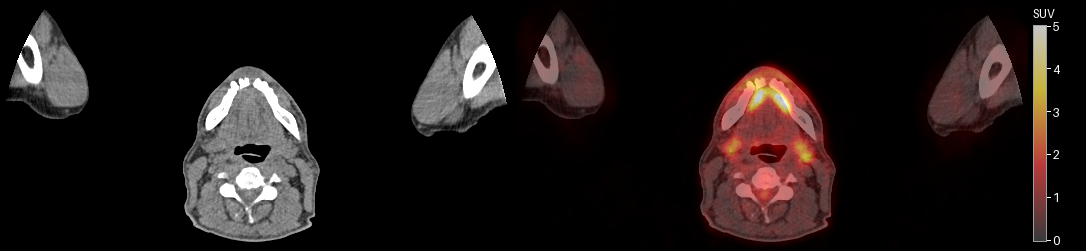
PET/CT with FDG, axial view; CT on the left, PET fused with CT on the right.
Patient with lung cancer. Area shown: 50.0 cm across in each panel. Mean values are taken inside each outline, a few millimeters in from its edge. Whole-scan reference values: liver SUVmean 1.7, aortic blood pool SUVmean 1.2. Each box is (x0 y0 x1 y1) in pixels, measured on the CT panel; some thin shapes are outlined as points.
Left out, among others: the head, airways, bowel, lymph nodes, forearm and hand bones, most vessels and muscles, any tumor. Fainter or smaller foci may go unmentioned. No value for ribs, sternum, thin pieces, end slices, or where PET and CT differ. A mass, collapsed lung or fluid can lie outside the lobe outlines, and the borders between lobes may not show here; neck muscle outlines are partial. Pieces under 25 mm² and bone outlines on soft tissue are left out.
Level of the middle cervical spine.
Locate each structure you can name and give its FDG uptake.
Left humerus (463 45 494 98): mean SUV 0.5. The right humerus is at (18 37 41 83), mean SUV 0.5. The cervical vertebra is at (237 168 263 187) and (218 173 225 178) and (271 174 279 181) and (220 184 240 201) and (255 187 276 201) and (246 207 253 221), mean SUV 1.7.
Focal uptake at the level of the middle of the neck, over 4 cm in front of the spine, near the midline, at (226 76 274 113): peak above the display maximum of SUV 5. There is a focus of increased uptake at the level of the middle of the neck, left of the midline, in front of the spine (SUV up to 3.7 here), at (280 142 295 161). A focus of increased uptake lies at the level of the middle of the neck, right of the midline, in front of the spine, at (212 140 221 153); SUV up to 3.1 here.